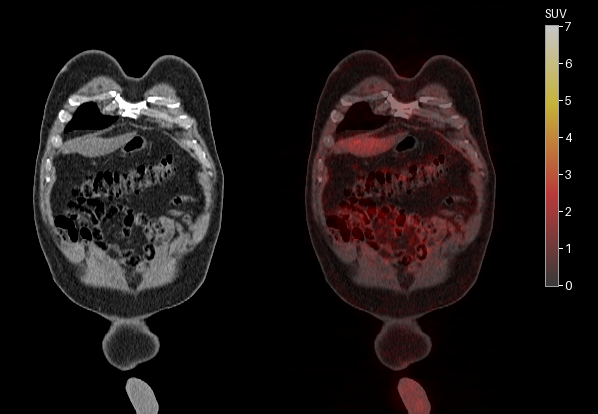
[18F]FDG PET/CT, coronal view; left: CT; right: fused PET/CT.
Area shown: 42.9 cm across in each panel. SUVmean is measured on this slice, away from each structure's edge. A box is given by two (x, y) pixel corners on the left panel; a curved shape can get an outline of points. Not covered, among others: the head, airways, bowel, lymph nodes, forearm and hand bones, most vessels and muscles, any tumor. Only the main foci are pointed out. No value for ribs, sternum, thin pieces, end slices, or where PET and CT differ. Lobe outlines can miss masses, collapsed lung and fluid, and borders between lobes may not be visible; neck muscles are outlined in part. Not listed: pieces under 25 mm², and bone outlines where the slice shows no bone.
The plane lies in the front part of the trunk.
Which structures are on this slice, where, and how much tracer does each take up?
Anatomy and uptake:
- Liver: (61, 131)-(135, 156); SUVmean about 1.5
- Right middle lobe: (65, 103)-(116, 130); SUVmean about 0.2
- Stomach: (120, 135)-(147, 154); SUVmean about 0.1
- Right rib: (59, 111)-(62, 121)